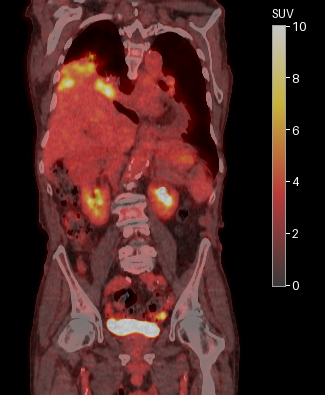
18F-FDG PET/CT, coronal view; PET fused with CT.
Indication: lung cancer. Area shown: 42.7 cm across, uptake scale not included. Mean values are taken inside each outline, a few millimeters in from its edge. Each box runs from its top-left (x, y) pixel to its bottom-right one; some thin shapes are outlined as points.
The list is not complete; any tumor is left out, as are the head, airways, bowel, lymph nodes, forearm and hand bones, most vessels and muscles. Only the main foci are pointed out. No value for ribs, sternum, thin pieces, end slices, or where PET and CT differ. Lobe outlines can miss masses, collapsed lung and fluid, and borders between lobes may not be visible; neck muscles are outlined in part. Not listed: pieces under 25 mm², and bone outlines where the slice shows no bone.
The plane lies in the middle of the trunk.
| Structure | Location | Uptake |
|---|---|---|
| left adrenal gland | (149, 170) to (152, 178) | - |
| urinary bladder | (109, 321) to (158, 336) | peak over SUV 10, where the scale ends |
| left kidney | (149, 179) to (177, 217) | SUVmean about 5.9, above the liver |
| right kidney | (81, 176) to (108, 224) | SUVmean about 4.7, above the liver |
| liver | (44, 86) to (134, 168) | SUVmean about 3.5 |
| left lower lobe | (174, 97) to (218, 176) and (151, 42) to (169, 57) and (163, 68) to (168, 73) | SUVmean about 1.0, well below the liver |
| right lower lobe | (100, 46) to (130, 92) and outline (114, 102) (118, 102) (122, 107) (124, 107) (126, 111) (133, 112) (137, 118) (136, 122) (122, 111) (117, 110) | SUVmean about 1.1, well below the liver |
| left upper lobe | (155, 32) to (205, 101) | SUVmean about 0.8, well below the liver |
| right upper lobe | (65, 21) to (121, 62) | SUVmean about 0.7, well below the liver |
| spleen | (185, 163) to (212, 203) and (156, 169) to (179, 183) | SUVmean about 2.8, below the liver |
| stomach | (155, 142) to (193, 173) | SUVmean about 3.3, similar to the liver |
| left atrium | (131, 91) to (159, 113) | SUVmean about 3.1, similar to the liver |
| aorta | (126, 135) to (153, 176) and (145, 51) to (162, 76) | SUVmean about 3.1, similar to the liver |
| left iliac artery | (156, 276) to (165, 283) | - |
| left external iliac artery | (167, 295) to (173, 303) | - |
| left iliac vein | (140, 272) to (154, 283) | SUVmean about 3.0, similar to the liver |
| left external iliac vein | (164, 300) to (169, 308) | - |
| right iliac vein | (104, 276) to (122, 296) | SUVmean about 2.8, below the liver |
| inferior vena cava | (105, 144) to (124, 185) and (124, 118) to (134, 129) | SUVmean about 3.0, similar to the liver |
| left deep back muscles | (139, 5) to (154, 25) | SUVmean about 1.5 |
| right deep back muscles | (116, 4) to (133, 24) | SUVmean about 1.5 |
| left gluteus medius | (205, 253) to (228, 329) | SUVmean about 1.1 |
| right gluteus medius | (38, 262) to (59, 334) | SUVmean about 1.1 |
| left gluteus minimus | outline (199, 279) (204, 281) (206, 303) (213, 319) (217, 323) (218, 329) (214, 329) (211, 326) (200, 306) (197, 292) | SUVmean about 1.1 |
| right gluteus minimus | (53, 277) to (70, 327) | SUVmean about 1.3 |
| left iliopsoas | outline (148, 204) (151, 205) (155, 217) (165, 226) (173, 241) (174, 275) (179, 277) (188, 268) (192, 260) (196, 258) (193, 275) (178, 296) (172, 289) (160, 261) (158, 242) (153, 236) (151, 219) (147, 211) and (193, 360) to (199, 368) | SUVmean about 1.0 |
| right iliopsoas | outline (109, 226) (113, 226) (116, 230) (116, 245) (107, 273) (100, 286) (97, 301) (93, 304) (76, 282) (74, 274) (89, 283) (92, 280) (91, 256) (108, 231) and (68, 355) to (77, 364) | SUVmean about 1.1 |
| left ilium and acetabulum | outline (203, 239) (209, 241) (209, 247) (196, 290) (196, 299) (201, 315) (199, 319) (187, 319) (182, 324) (178, 324) (174, 328) (173, 340) (169, 340) (170, 323) (175, 305) (196, 269) (200, 244) | SUVmean about 1.1 |
| left pubic bone | (144, 353) to (154, 364) | - |
| right ilium and acetabulum | outline (58, 246) (63, 248) (70, 273) (97, 311) (102, 332) (101, 341) (97, 340) (96, 329) (92, 329) (85, 322) (75, 322) (71, 317) (70, 288) (56, 258) (53, 257) | SUVmean about 1.2 |
| right pubic bone | (119, 355) to (129, 364) | - |
| sacrum | (121, 262) to (151, 273) | SUVmean about 1.6 |
| right clavicle | (72, 0) to (83, 3) | - |
| left femur | (177, 316) to (223, 394) | SUVmean about 0.7 |
| right femur | (57, 320) to (94, 352) | SUVmean about 0.6 |
| right humerus | (48, 0) to (51, 3) | - |
| left scapula | outline (216, 9) (220, 13) (205, 33) (205, 36) (209, 47) (213, 80) (221, 91) (220, 101) (214, 94) (207, 44) (201, 33) (192, 29) (190, 25) (191, 23) (196, 28) (202, 28) (207, 24) (208, 19) | SUVmean about 0.8 |
| right scapula | (47, 5) to (80, 53) | SUVmean about 1.2 |
| vertebrae (parts of 10 levels) | (134, 11) to (136, 15) and (117, 14) to (121, 20) and (128, 19) to (141, 29) and (140, 26) to (155, 38) and (126, 28) to (132, 38) and (127, 40) to (131, 45) and (125, 46) to (143, 60) and (126, 60) to (139, 74) and (130, 75) to (133, 78) and (126, 184) to (132, 187) and (115, 193) to (141, 203) and (113, 204) to (146, 225) and (123, 225) to (148, 236) and (119, 246) to (155, 261) | SUVmean about 2.2 |
| right ribs | outline (100, 14) (105, 14) (106, 16) (110, 16) (110, 18) (100, 18) (99, 20) (93, 20) (92, 22) (89, 22) (82, 27) (79, 27) (86, 19) (92, 18) (93, 16) (99, 16) and (119, 28) to (123, 34) and (64, 40) to (70, 50) and (123, 40) to (126, 46) and (57, 56) to (63, 66) and (53, 72) to (58, 83) and (49, 95) to (55, 111) and (42, 132) to (47, 146) and (39, 162) to (42, 173) and (47, 184) to (50, 194) | - |
| left ribs | outline (157, 25) (168, 26) (172, 30) (178, 28) (179, 30) (187, 33) (191, 39) (185, 38) (174, 31) (155, 32) and (145, 42) to (149, 50) and (197, 49) to (203, 60) and (202, 68) to (208, 80) and (206, 93) to (211, 110) and (210, 126) to (216, 143) and (219, 160) to (222, 171) and (209, 193) to (214, 203) | - |
Increased uptake in or close to the left kidney lies at (153, 188) to (172, 208); peak over SUV 10, where the scale ends. Increased uptake in or close to the right kidney lies at (85, 188) to (103, 215); peak SUV 9.4 in this picture.
An area of increased uptake lies in the chest, right of the midline, covering (57, 61) to (94, 90); peak over SUV 10, where the scale ends. There is a focus of increased uptake in the chest, right of the midline, next to the right upper lobe (peak SUV 6.5 in this picture), at (87, 54) to (94, 59).
There is also increased uptake at (155, 312) to (165, 319) (peak SUV 8.9 in this picture), outside the named organs. Uptake is also increased at (95, 79) to (114, 97) (peak over SUV 10, where the scale ends).